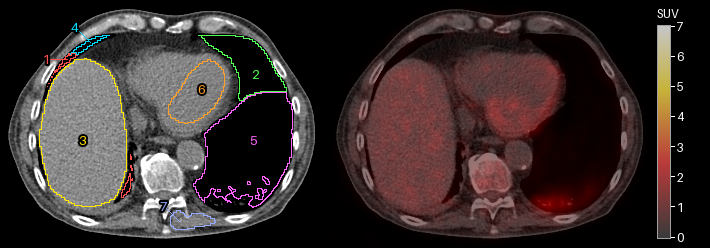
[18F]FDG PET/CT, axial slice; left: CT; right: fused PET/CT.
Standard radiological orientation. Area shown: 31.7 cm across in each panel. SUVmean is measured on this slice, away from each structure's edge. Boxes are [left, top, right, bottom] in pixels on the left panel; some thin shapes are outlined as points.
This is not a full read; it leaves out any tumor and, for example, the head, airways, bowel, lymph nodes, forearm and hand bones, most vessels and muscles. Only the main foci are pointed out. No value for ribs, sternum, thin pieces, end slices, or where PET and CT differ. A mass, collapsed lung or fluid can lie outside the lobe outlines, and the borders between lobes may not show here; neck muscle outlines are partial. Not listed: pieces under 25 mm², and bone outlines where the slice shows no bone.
Lower chest and upper abdomen.
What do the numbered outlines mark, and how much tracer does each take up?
1: lower lobe of the right lung
2: upper lobe of the left lung, mean SUV 0.1
3: liver, mean SUV 1.0
4: middle lobe of the right lung
5: lower lobe of the left lung, mean SUV 0.3
6: left ventricle, mean SUV 0.9
7: left paraspinal muscles, mean SUV 0.6
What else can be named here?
Heart muscle: outline 202,53 214,53 226,61 234,79 232,94 223,114 207,128 194,134 178,134 165,128 161,122 159,99 176,72; mean SUV 1.1
Right ventricle: [127, 52, 197, 103]; mean SUV 0.6
Aorta: [176, 141, 204, 169]; mean SUV 0.5
IVC: [131, 110, 146, 128]
Right paraspinal muscles: [119, 212, 160, 229]; mean SUV 0.4
Sternum: [167, 24, 180, 32]
Vertebra: [142, 153, 181, 194] and [142, 198, 187, 219]; mean SUV 1.2
Right ribs: [41, 64, 55, 83] and [31, 101, 38, 118] and [28, 133, 35, 151] and [34, 169, 44, 189] and [73, 216, 98, 225]
Left ribs: [273, 61, 286, 78] and [292, 98, 298, 114] and [293, 132, 298, 149] and [281, 170, 292, 191] and [224, 215, 247, 222]